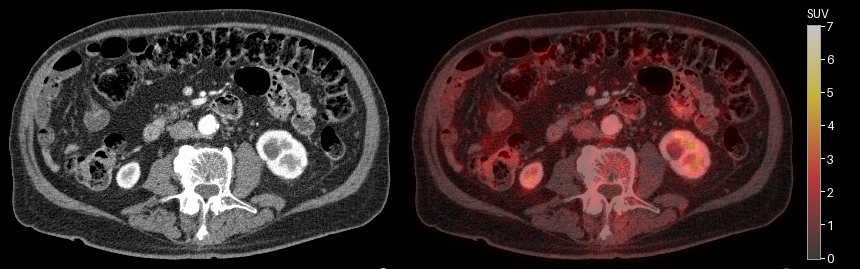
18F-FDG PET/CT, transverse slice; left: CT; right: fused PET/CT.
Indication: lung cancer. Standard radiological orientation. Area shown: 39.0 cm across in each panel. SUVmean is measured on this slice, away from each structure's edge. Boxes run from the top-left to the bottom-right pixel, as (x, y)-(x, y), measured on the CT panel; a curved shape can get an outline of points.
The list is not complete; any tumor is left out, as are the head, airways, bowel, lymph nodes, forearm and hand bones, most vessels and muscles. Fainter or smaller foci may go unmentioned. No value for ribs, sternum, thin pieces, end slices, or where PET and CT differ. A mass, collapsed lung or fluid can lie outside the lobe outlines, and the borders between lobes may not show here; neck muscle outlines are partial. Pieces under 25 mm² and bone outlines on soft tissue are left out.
The slice passes through the abdomen.
The left kidney is at (257, 130)-(307, 178), SUVmean 2.6. Right kidney, (117, 162)-(139, 187), SUVmean 2.5. Pancreas at (163, 104)-(190, 120). The aorta is at (198, 114)-(217, 133), SUVmean 1.8. Inferior vena cava (168, 121)-(194, 138): SUVmean 1.4. Left deep back muscles (211, 210)-(268, 241): SUVmean 1.1. The right deep back muscles are at (132, 208)-(196, 240), SUVmean 0.7. The left psoas is at (235, 144)-(259, 195), SUVmean 0.8. Right psoas (145, 156)-(173, 193): SUVmean 0.7. Vertebrae (parts of two levels), (160, 145)-(256, 212) and (188, 201)-(197, 214) and (211, 204)-(217, 214) and (197, 230)-(205, 235), SUVmean 1.5.